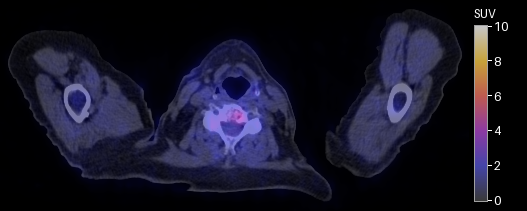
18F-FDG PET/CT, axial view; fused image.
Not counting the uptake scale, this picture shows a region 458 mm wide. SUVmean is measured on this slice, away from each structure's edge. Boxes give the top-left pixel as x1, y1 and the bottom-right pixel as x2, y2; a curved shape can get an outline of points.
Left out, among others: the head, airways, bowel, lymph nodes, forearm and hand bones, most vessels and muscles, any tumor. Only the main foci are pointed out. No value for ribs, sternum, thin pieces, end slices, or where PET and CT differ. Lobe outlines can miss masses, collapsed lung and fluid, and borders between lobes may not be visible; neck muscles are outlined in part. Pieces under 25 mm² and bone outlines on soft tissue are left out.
Level of the middle cervical spine.
Left deep back muscles (part): x1=239 y1=148 x2=249 y2=158. The left humerus is at x1=387 y1=82 x2=411 y2=123, SUVmean 1.1. Right humerus x1=64 y1=83 x2=90 y2=123: SUVmean 1.2. The cervical vertebrae (parts of two levels) are at outline 209,104 219,108 234,104 247,111 245,121 218,122 226,136 239,136 245,125 261,129 245,133 233,145 233,153 225,153 222,136 203,126 203,111 209,110 and x1=252 y1=110 x2=257 y2=115 and x1=246 y1=119 x2=261 y2=127, SUVmean 3.0.